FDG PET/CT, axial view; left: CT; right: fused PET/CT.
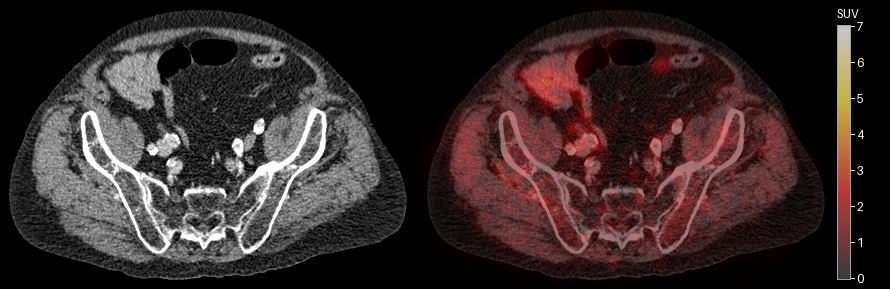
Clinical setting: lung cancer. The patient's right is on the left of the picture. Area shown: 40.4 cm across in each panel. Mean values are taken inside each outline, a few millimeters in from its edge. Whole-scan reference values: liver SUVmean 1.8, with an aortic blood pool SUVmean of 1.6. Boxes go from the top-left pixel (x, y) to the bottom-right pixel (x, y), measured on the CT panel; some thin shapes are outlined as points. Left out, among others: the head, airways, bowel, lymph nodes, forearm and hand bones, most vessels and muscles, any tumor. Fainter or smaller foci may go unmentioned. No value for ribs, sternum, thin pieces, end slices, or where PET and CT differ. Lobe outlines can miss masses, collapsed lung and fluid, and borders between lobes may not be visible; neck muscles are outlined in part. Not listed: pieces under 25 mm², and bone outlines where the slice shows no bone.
The slice passes through the pelvis.
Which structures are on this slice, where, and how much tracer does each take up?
Outlined structures:
Left iliac artery: (253, 119) to (264, 132)
Right iliac artery: (147, 144) to (157, 153) and (167, 136) to (175, 143)
Left iliac vein: (244, 133) to (255, 149)
Right iliac vein: (158, 140) to (171, 155)
Left deep back muscles: (212, 241) to (238, 260); SUVmean about 0.8
Right deep back muscles: (168, 242) to (197, 260); SUVmean about 0.9
Left gluteus maximus: outline (327, 211) (335, 211) (337, 215) (298, 240) (273, 249) (272, 242) (279, 234); SUVmean about 0.6
Right gluteus maximus: (58, 211) to (143, 261); SUVmean about 0.8
Left gluteus medius: outline (355, 125) (360, 125) (368, 137) (375, 171) (371, 186) (355, 198) (322, 204) (281, 226) (278, 217) (284, 205) (307, 180) (344, 156) (350, 130); SUVmean about 0.9
Right gluteus medius: (35, 120) to (121, 220); SUVmean about 1.1
Left gluteus minimus: outline (338, 116) (346, 117) (354, 124) (344, 137) (340, 152) (324, 169) (299, 179) (299, 173) (314, 164) (327, 149) (330, 124); SUVmean about 0.8
Right gluteus minimus: outline (64, 114) (70, 114) (74, 119) (81, 152) (106, 177) (106, 186) (82, 175) (71, 161) (62, 133) (61, 117); SUVmean about 0.9
Left iliopsoas: (264, 93) to (324, 159); SUVmean about 1.0
Right iliopsoas: (82, 97) to (143, 163); SUVmean about 1.1
Left ilium: outline (313, 108) (324, 113) (323, 152) (291, 180) (271, 229) (260, 246) (244, 252) (239, 236) (258, 207) (267, 181) (264, 165) (280, 162) (295, 149); SUVmean about 1.1
Right ilium: outline (87, 111) (92, 111) (97, 117) (101, 135) (112, 153) (143, 177) (141, 183) (158, 228) (154, 228) (155, 238) (161, 247) (166, 245) (161, 252) (153, 252) (145, 246) (118, 188) (85, 156) (81, 119); SUVmean about 1.2
Sacrum: (142, 168) to (266, 249); SUVmean about 0.8